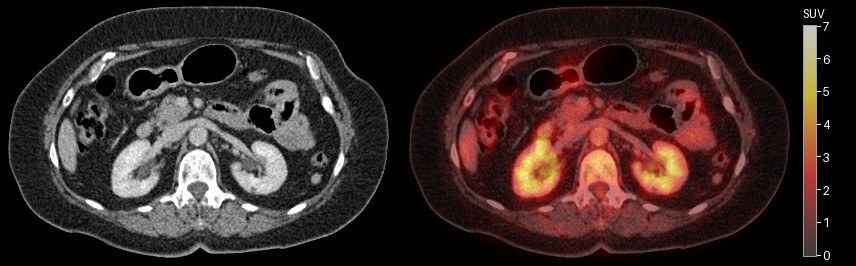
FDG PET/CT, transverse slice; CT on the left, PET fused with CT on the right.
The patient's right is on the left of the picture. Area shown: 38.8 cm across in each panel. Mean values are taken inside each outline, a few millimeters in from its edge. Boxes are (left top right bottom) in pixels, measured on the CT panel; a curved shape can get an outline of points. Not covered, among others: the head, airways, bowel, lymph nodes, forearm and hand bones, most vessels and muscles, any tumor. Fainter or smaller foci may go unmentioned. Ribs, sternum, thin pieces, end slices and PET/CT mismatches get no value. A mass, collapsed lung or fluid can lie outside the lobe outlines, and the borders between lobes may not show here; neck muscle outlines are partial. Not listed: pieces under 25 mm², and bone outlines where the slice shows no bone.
Abdomen.
On this slice:
- Left kidney: (231 141 287 194); mean SUV 3.9
- Right kidney: (112 140 159 196); mean SUV 4.3
- Liver: (57 118 78 173) and (69 98 79 114)
- Pancreas: (156 95 188 127); mean SUV 2.2
- Stomach with its contents: (126 43 238 97); mean SUV 0.5
- Aorta: (189 126 207 145); mean SUV 2.8
- IVC: (162 123 185 142); mean SUV 2.1
- Left paraspinal muscles: (208 203 268 234); mean SUV 1.1
- Right paraspinal muscles: (125 206 193 234); mean SUV 1.2
- Vertebra: outline 192,151 205,152 211,158 215,166 216,187 223,194 233,195 225,197 218,208 206,196 209,186 204,180 192,180 185,186 190,196 181,208 177,208 171,199 162,201 163,197 176,193 180,163; mean SUV 3.3
- Right ribs: (63 91 71 105) and (51 145 58 167) and (86 200 102 208) and (139 206 151 211)
- Left ribs: (323 98 333 113) and (334 154 342 176) and (288 205 304 213) and (242 205 256 210)